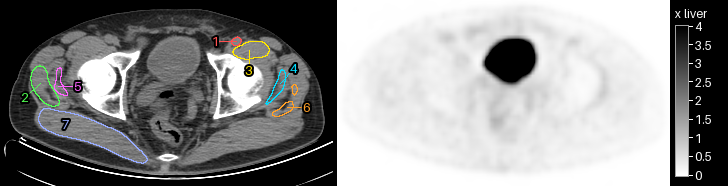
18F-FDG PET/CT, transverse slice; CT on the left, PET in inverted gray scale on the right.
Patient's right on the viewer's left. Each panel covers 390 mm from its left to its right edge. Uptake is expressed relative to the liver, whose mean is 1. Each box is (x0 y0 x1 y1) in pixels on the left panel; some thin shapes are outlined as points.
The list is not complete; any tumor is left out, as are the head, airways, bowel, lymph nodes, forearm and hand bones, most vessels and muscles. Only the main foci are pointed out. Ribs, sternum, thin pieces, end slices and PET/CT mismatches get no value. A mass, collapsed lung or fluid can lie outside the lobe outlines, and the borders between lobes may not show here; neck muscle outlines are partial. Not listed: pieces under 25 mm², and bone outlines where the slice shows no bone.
The slice passes through the pelvis.
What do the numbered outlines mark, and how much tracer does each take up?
1: left external iliac or femoral artery
2: right gluteus medius, mean uptake 0.4 times the liver's
3: left iliopsoas, mean uptake 0.3 times the liver's
4: left gluteus minimus
5: right gluteus minimus
6: left gluteus medius
7: right gluteus maximus, mean uptake 0.3 times the liver's
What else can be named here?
Urinary bladder: (147 36 199 79); peak above 4 times the liver's mean, the top of the scale
Right external iliac or femoral artery: (104 35 112 43)
Left external iliac or femoral vein: (225 43 231 50)
Right external iliac or femoral vein: (112 38 119 46)
Left gluteus maximus: (189 115 299 162); mean uptake 0.2 times the liver's
Right iliopsoas: (74 36 108 54); mean uptake 0.3 times the liver's
Left hip bone around the acetabulum: (208 54 258 118); mean uptake 0.2 times the liver's
Right hip bone around the acetabulum: (85 52 138 119); mean uptake 0.3 times the liver's
Coccyx or lowest sacrum: (158 154 177 160)
Left femur: (228 63 262 98); mean uptake 0.1 times the liver's
Right femur: (77 59 114 96); mean uptake 0.3 times the liver's